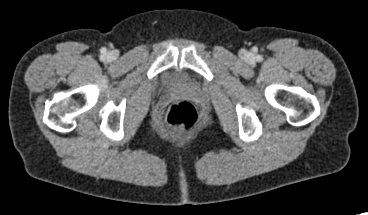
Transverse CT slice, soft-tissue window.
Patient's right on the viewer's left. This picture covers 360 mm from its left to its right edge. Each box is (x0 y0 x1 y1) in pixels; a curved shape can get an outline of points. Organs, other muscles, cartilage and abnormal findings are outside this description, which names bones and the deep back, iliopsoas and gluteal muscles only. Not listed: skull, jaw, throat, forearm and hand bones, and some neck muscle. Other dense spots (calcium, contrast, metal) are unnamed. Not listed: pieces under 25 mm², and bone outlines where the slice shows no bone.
Pelvic level.
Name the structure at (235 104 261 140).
Left ischium.
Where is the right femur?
At (43 84 99 131).
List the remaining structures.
Left femur: (264 84 319 125)
Right iliopsoas: (71 56 99 79)
Right pubic bone: (148 44 177 79)
Right ischium: (100 100 125 140)
Left gluteus maximus: (198 130 308 183)
Right gluteus maximus: (52 136 164 185)
Left iliopsoas: (263 58 285 79)
Left pubic bone: (180 46 213 80)